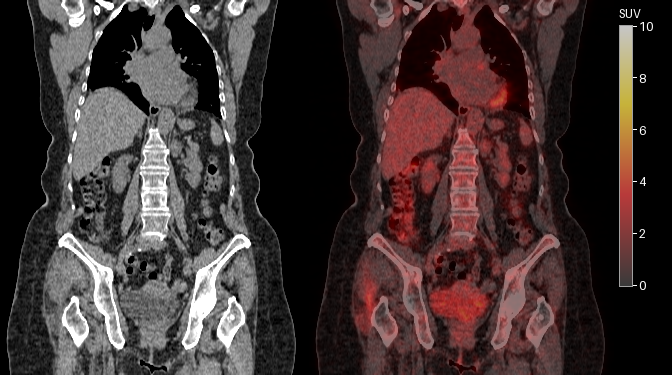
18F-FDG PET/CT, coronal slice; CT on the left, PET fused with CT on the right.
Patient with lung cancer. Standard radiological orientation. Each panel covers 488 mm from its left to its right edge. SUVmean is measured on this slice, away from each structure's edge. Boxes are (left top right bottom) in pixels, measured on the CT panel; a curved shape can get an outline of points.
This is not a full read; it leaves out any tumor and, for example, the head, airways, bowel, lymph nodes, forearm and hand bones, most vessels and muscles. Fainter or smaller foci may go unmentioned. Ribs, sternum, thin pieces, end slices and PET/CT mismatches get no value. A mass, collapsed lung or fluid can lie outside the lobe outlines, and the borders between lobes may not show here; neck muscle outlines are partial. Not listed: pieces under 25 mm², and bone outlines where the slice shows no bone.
The plane lies in the middle of the trunk.
Outlined structures:
- Right adrenal gland: (135 126 141 138)
- Urinary bladder: (121 292 178 320); peak SUV 4.6 in this picture
- Left kidney: (184 148 202 186) and (172 141 180 155); SUVmean about 1.9
- Right kidney: (112 156 128 192); SUVmean about 2.2
- Liver: (73 88 145 179); SUVmean about 2.2
- Left lower lobe: (196 101 220 117)
- Right lower lobe: outline 135,84 148,105 147,113 139,108 133,99 121,89 131,88
- Right middle lobe: (88 69 134 89); SUVmean about 0.7
- Left upper lobe: (166 7 218 104); SUVmean about 0.6
- Right upper lobe: (90 6 145 72); SUVmean about 0.6
- Pancreas: (187 141 198 153)
- Spleen: (210 120 222 143); SUVmean about 1.9
- Stomach: (178 118 194 130); SUVmean about 1.6
- Myocardium: (179 84 194 108); peak SUV 4.4 in this picture
- Left atrium: (140 69 181 102); SUVmean about 1.6
- Aorta: (157 109 173 134) and (149 28 170 46); SUVmean about 1.7
- Left iliac artery: (185 257 191 265)
- Right iliac artery: outline 135,244 146,244 149,248 146,248 145,250 132,250 119,260 118,257 121,249 125,251 127,246 134,246
- Left iliac vein: (182 264 190 275)
- Left common iliac vein: (148 240 156 248)
- Right common iliac vein: (135 234 146 243)
- Right iliac vein: (117 261 123 273)
- Portal and splenic vein: (187 135 190 141)
- Pulmonary artery: (132 51 171 70); SUVmean about 1.5
- Left gluteus medius: (225 247 254 297); SUVmean about 0.8
- Right gluteus medius: (45 249 83 308); SUVmean about 1.5
- Left gluteus minimus: (215 262 227 297)
- Right gluteus minimus: (76 259 94 299); SUVmean about 0.9
- Left psoas: (168 171 186 241); SUVmean about 0.8
- Left iliopsoas: (193 242 228 269); SUVmean about 0.8
- Right psoas: (121 169 137 248); SUVmean about 0.8
- Right iliopsoas: (81 242 116 267); SUVmean about 0.9
- Left ilium, acetabulum and ischium: outline 235,234 244,234 249,245 242,246 232,252 217,270 214,277 216,301 200,321 202,327 200,328 197,342 191,348 184,348 182,337 187,331 196,272 222,255; SUVmean about 1.4
- Right ilium, acetabulum and ischium: outline 65,232 70,232 95,261 108,266 111,270 110,290 118,317 120,335 123,339 122,348 116,348 110,342 107,335 105,317 99,312 93,301 95,279 91,268 73,250 67,246 59,245 59,240; SUVmean about 1.4
- Left clavicle: (190 4 198 12)
- Right clavicle: (95 0 112 10)
- Left femur: (217 296 244 348); SUVmean about 0.9
- Right femur: (62 296 87 346); SUVmean about 1.0
- Left humerus: (228 0 245 14); SUVmean about 0.8
- Right humerus: (62 0 83 16); SUVmean about 0.4
- Right scapula: (69 13 84 27) and (93 4 99 14); SUVmean about 1.1
- Vertebrae (parts of six levels): (143 0 157 6) and (145 129 165 147) and (140 150 169 168) and (140 171 167 188) and (140 191 167 209) and (140 214 169 235); SUVmean about 2.2
- Right ribs: (109 6 122 21) and (95 32 101 40) and (88 51 92 61) and (86 67 89 76) and (82 82 86 91) and (79 97 83 104) and (74 111 78 119) and (72 131 75 141) and (68 154 70 162) and (68 184 71 190)
- Left ribs: (185 15 195 25) and (202 34 207 42) and (213 51 216 59) and (217 66 219 74) and (218 81 222 89) and (219 94 223 102) and (220 107 225 119) and (225 129 228 140) and (231 156 233 164) and (231 186 233 196)
On PET there is increased uptake at (132 302 134 305), (150 309 158 318) and (167 302 172 305), in or next to the urinary bladder (highest among them: peak SUV 4.6 in this picture).